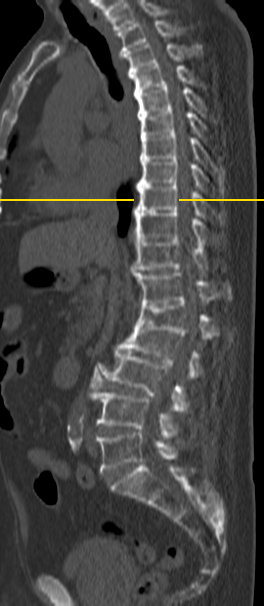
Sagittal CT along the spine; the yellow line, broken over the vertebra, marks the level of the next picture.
Level: T9.
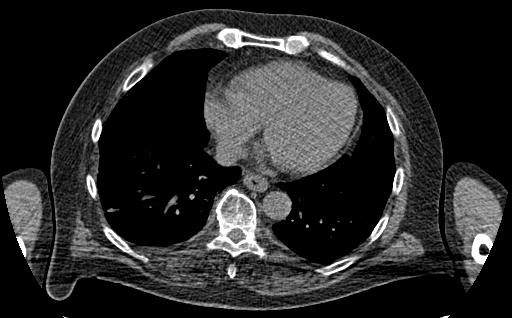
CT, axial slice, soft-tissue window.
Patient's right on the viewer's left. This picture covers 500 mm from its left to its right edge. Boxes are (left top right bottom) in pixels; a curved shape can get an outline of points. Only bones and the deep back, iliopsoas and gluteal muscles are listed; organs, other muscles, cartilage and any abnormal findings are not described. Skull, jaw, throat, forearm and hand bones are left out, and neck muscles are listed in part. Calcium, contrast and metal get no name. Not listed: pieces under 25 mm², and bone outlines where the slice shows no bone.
Part of T8 at (227 264 234 277). T9 vertebra: (207 190 266 258). Left 5th rib: (329 54 344 66). Left 6th rib at (388 110 399 135). Left 7th rib: (392 168 402 193). Left 8th rib at (369 217 387 243). Left 9th rib: (315 259 353 273). Right 6th rib at (123 65 146 90). Right 7th rib: (92 121 100 141). Right 8th rib at (87 176 96 198). Right 9th rib at (104 228 146 261). Sternum: (239 32 283 50). Left humerus: (472 233 492 263). Left deep back muscles: (240 258 300 290). Right deep back muscles: (167 251 225 280).